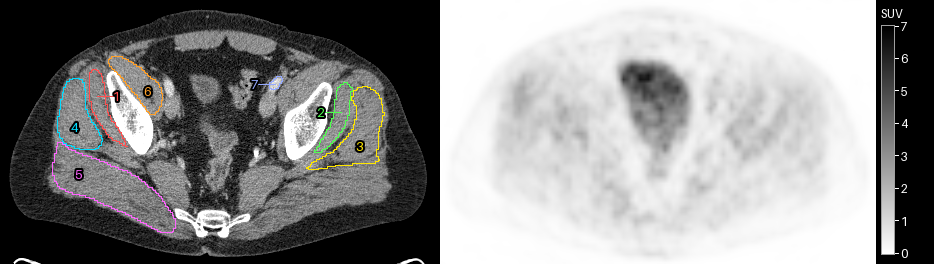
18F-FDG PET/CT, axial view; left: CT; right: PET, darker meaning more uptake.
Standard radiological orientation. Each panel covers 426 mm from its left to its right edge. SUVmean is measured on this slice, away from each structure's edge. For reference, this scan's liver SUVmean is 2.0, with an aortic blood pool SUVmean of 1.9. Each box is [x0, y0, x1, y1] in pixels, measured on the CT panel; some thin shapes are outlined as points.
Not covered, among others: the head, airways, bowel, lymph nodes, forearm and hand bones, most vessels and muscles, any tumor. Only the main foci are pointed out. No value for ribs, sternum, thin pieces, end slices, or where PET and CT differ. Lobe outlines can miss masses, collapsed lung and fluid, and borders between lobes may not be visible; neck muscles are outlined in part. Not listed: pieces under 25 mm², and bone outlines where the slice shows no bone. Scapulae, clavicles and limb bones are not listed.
Pelvis.
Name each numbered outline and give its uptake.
1: right gluteus minimus, mean SUV 1.4
2: left gluteus minimus, mean SUV 1.6
3: left gluteus medius, mean SUV 1.1
4: right gluteus medius, mean SUV 1.5
5: right gluteus maximus, mean SUV 0.8
6: right iliopsoas muscle, mean SUV 0.8
7: left iliac artery
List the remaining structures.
Right iliac artery: [163, 78, 173, 94]
Left iliac vein: [259, 89, 275, 115]; mean SUV 1.2, below the liver
Right iliac vein: [165, 93, 178, 117]
Left gluteus maximus: [249, 161, 387, 235]; mean SUV 0.7
Left iliopsoas muscle: [277, 61, 336, 109]; mean SUV 0.9
Left pelvic bone: [283, 82, 332, 160]; mean SUV 1.5
Right pelvic bone: [106, 72, 152, 154]; mean SUV 1.6
Sacrum: [176, 209, 248, 237]; mean SUV 1.1
Further areas of uptake in the abdomen or pelvis: [182, 64, 241, 112]; SUV up to 6.4 here.